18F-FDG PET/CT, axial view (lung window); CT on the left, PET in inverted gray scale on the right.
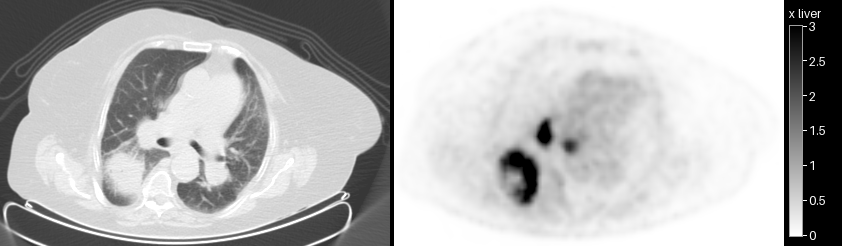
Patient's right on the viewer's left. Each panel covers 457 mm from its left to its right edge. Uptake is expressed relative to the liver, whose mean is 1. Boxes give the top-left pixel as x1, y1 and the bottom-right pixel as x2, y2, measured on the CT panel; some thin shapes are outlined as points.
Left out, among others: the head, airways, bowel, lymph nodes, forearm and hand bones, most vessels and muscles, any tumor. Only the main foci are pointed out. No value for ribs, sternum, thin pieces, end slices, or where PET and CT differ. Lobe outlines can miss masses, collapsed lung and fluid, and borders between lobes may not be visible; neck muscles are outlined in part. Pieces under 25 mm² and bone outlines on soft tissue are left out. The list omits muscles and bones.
Thoracic level.
| Structure | Location | Uptake |
|---|---|---|
| lower lobe of the left lung | x1=177 y1=160 x2=238 y2=213 | about 0.4 x liver |
| lower lobe of the right lung | x1=141 y1=148 x2=168 y2=174 and outline 102,169 105,171 113,194 123,205 112,204 104,195 | - |
| upper lobe of the left lung | x1=222 y1=58 x2=268 y2=192 | about 0.3 x liver |
| upper lobe of the right lung | x1=100 y1=47 x2=207 y2=168 | about 0.4 x liver |
| aorta | x1=182 y1=69 x2=211 y2=98 and x1=171 y1=151 x2=198 y2=181 | about 0.8 x liver |
| pulmonary artery | outline 219,77 231,79 236,84 238,93 232,111 220,125 216,140 208,150 202,141 201,123 173,126 168,121 172,118 183,118 191,106 207,98 and x1=211 y1=168 x2=221 y2=178 | about 0.7 x liver |
There is a focus of increased uptake in the chest, near the midline, next to the upper lobe of the right lung and the lower lobe of the right lung (peak above the display maximum of 3 x liver), at x1=140 y1=118 x2=160 y2=148. Increased uptake in the chest, right of the midline, next to the upper lobe of the right lung and the lower lobe of the right lung covers x1=105 y1=147 x2=145 y2=205 (peak above the display maximum of 3 x liver). Focal uptake in the chest, left of the midline, next to the aorta, at x1=167 y1=137 x2=185 y2=153: up to 2.6 x liver.